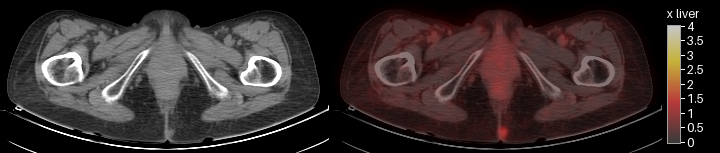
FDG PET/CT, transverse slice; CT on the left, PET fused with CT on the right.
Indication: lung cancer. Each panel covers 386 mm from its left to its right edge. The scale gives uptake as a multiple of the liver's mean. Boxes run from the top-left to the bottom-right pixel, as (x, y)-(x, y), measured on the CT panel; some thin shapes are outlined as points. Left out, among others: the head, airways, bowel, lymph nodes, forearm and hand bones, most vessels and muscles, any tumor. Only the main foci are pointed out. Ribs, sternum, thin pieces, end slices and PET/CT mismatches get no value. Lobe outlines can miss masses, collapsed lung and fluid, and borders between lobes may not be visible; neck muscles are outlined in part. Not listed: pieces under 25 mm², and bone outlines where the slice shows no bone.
The slice passes through the pelvis.
The left gluteus maximus is at (203, 94)-(282, 121), about 0.3 x liver. Right gluteus maximus (46, 89)-(132, 121): about 0.3 x liver. Right iliopsoas muscle at (75, 44)-(85, 55). Left ischiopubic ramus and ischium: outline (185, 51) (192, 54) (205, 71) (226, 89) (225, 97) (220, 98) (210, 91). The right ischiopubic ramus and ischium are at outline (148, 49) (119, 97) (111, 103) (105, 101) (103, 90) (123, 75) (141, 52), about 0.2 x liver. The left femur is at (241, 56)-(281, 86), about 0.2 x liver. Right femur (40, 52)-(82, 86): about 0.2 x liver.